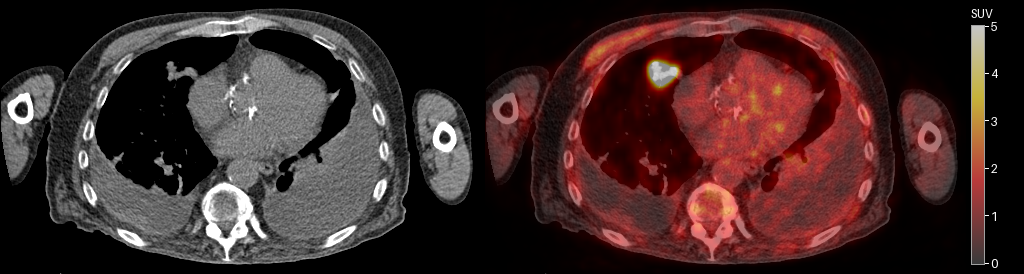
PET/CT with FDG, axial slice; CT on the left, PET fused with CT on the right.
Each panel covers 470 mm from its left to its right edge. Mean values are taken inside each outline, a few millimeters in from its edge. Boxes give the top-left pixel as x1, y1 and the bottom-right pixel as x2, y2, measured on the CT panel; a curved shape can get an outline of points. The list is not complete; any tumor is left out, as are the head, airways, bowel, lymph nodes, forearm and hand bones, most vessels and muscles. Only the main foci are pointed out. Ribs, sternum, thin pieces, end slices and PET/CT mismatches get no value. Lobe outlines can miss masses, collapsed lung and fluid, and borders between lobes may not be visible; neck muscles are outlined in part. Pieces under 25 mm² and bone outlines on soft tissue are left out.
Chest.
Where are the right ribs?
At x1=114 y1=57 x2=130 y2=73 and x1=97 y1=88 x2=106 y2=107 and x1=83 y1=122 x2=93 y2=139 and x1=80 y1=151 x2=86 y2=168 and x1=84 y1=183 x2=96 y2=205 and x1=118 y1=229 x2=145 y2=245.
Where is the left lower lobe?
At x1=277 y1=173 x2=291 y2=189 and x1=280 y1=160 x2=288 y2=170 and x1=304 y1=143 x2=313 y2=151.
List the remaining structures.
Right ventricle: x1=244 y1=52 x2=294 y2=88; SUVmean 1.5
Left deep back muscles: x1=234 y1=242 x2=276 y2=262; SUVmean 0.9
Aorta: x1=226 y1=158 x2=259 y2=188; SUVmean 1.5
Sternum: x1=211 y1=17 x2=252 y2=35
Myocardium: outline 294,74 322,78 327,86 327,108 310,139 297,147 283,148 280,142 299,131 311,117 314,92 308,85 297,84 269,101 261,96 260,91; SUVmean 1.5
Left ventricle: x1=252 y1=85 x2=314 y2=141; SUVmean 1.8
Vertebrae (parts of two levels): x1=201 y1=183 x2=251 y2=219 and x1=231 y1=219 x2=247 y2=236 and x1=206 y1=223 x2=219 y2=234 and x1=206 y1=231 x2=243 y2=261
Left atrium: x1=214 y1=118 x2=277 y2=156; SUVmean 1.5
Right atrium: x1=188 y1=71 x2=225 y2=130; SUVmean 1.2
Right humerus: x1=8 y1=93 x2=33 y2=123; SUVmean 0.7
Left ribs: x1=315 y1=37 x2=334 y2=48 and x1=349 y1=62 x2=364 y2=81 and x1=374 y1=105 x2=384 y2=125 and x1=380 y1=143 x2=387 y2=159 and x1=374 y1=180 x2=385 y2=201 and x1=250 y1=218 x2=266 y2=237 and x1=323 y1=226 x2=354 y2=247
Left humerus: x1=433 y1=122 x2=455 y2=151; SUVmean 0.9
Left upper lobe: outline 260,31 290,32 308,38 326,49 337,62 343,63 348,71 353,100 347,120 314,148 311,142 324,132 324,123 344,84 332,91 326,79 311,66 287,54 252,44 252,35; SUVmean 0.6
Right upper lobe: x1=140 y1=35 x2=237 y2=62; SUVmean 0.6
Right deep back muscles: x1=175 y1=239 x2=220 y2=259; SUVmean 0.7
Right middle lobe: x1=97 y1=57 x2=193 y2=133 and x1=181 y1=55 x2=225 y2=71; SUVmean 0.6
Right lower lobe: x1=97 y1=114 x2=216 y2=193; SUVmean 0.6
A focus of increased uptake lies in the right lung field, in or next to the right middle lobe, at x1=162 y1=59 x2=194 y2=88; peak above SUV 5, the top of the scale.